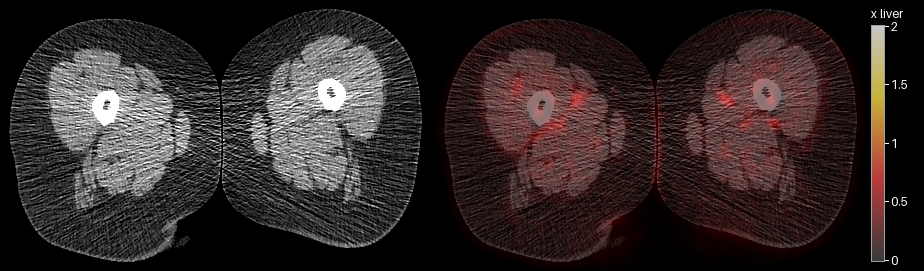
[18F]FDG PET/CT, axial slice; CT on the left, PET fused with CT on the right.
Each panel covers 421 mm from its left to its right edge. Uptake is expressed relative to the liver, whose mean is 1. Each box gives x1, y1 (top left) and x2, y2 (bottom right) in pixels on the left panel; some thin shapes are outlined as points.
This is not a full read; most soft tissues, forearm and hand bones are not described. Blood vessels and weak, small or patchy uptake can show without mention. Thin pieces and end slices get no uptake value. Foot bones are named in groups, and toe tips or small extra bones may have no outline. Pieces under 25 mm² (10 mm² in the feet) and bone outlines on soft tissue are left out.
The slice passes through the thighs.
| Structure | Location | Uptake |
|---|---|---|
| left femur | x1=317 y1=78 x2=346 y2=111 | mean uptake 0.2 times the liver's |
| right femur | x1=92 y1=90 x2=119 y2=125 | mean uptake 0.2 times the liver's |